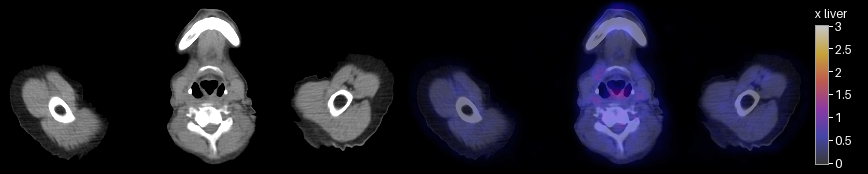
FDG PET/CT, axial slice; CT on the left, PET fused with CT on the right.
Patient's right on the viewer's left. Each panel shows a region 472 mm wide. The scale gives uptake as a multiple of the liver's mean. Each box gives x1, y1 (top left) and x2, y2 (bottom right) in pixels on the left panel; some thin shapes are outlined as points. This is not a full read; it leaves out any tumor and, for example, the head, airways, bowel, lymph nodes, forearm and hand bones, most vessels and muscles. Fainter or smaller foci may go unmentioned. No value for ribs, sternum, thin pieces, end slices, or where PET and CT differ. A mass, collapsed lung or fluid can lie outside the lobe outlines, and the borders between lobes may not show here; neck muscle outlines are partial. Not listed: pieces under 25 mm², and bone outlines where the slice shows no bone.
Level of the middle cervical spine.
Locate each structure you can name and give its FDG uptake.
[{"structure": "left deep back muscles (part)", "location": "x1=219 y1=135 x2=232 y2=150"}, {"structure": "right deep back muscles (part)", "location": "x1=194 y1=142 x2=201 y2=148"}, {"structure": "left humerus", "location": "x1=328 y1=90 x2=351 y2=115", "uptake": "mean uptake 0.2 times the liver's"}, {"structure": "right humerus", "location": "x1=49 y1=97 x2=73 y2=122", "uptake": "mean uptake 0.1 times the liver's"}, {"structure": "cervical vertebrae (parts of two levels)", "location": "x1=187 y1=106 x2=228 y2=120 and outline 218,116 222,121 230,118 231,124 229,129 215,140 213,150 210,141 191,130 188,124 192,123 211,135 217,131 221,123 207,122 201,126 197,119 209,121", "uptake": "mean uptake 0.7 times the liver's"}]